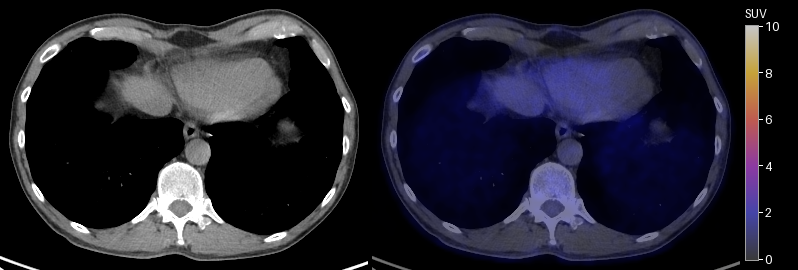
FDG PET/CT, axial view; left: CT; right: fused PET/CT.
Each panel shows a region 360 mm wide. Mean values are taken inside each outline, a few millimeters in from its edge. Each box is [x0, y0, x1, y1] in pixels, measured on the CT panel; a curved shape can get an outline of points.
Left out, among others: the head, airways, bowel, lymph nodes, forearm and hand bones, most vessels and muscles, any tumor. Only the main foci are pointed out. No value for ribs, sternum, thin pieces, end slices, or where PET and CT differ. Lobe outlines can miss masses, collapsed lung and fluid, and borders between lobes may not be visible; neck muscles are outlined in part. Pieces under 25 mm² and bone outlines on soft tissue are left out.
Level of the lung bases and upper abdomen.
Anatomy and uptake:
Liver: [123, 76, 161, 105]; SUVmean 1.4
Left lower lobe: [205, 84, 342, 234]; SUVmean 0.6
Right lower lobe: [25, 56, 184, 228]; SUVmean 0.6
Right middle lobe: [57, 38, 136, 66]; SUVmean 0.2
Left upper lobe: [277, 36, 333, 88]; SUVmean 0.2
Myocardium: [225, 70, 281, 117]; SUVmean 0.7
Right ventricle: [186, 58, 265, 109]; SUVmean 1.2
Aorta: [185, 139, 210, 165]; SUVmean 0.9
Inferior vena cava: [137, 95, 171, 115]; SUVmean 1.4
Left deep back muscles: [185, 226, 253, 251]; SUVmean 0.4
Right deep back muscles: [109, 223, 174, 246]; SUVmean 0.4
Vertebra: [157, 163, 208, 243]; SUVmean 1.3
Right ribs: [40, 46, 57, 62] and [22, 87, 30, 101] and [19, 130, 24, 147] and [32, 184, 42, 200] and [133, 198, 156, 222] and [71, 222, 87, 232]
Left ribs: [323, 60, 329, 67] and [342, 98, 349, 111] and [343, 136, 348, 154] and [322, 189, 334, 205] and [203, 199, 222, 222] and [265, 233, 285, 241]